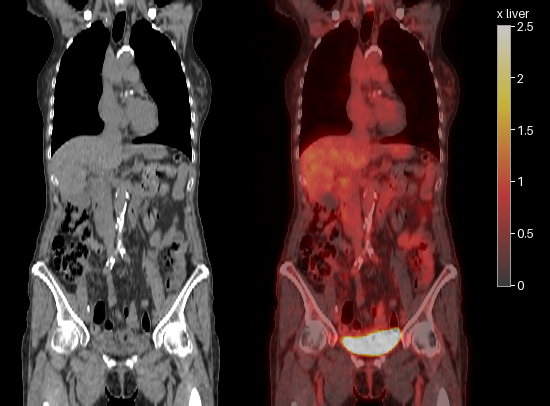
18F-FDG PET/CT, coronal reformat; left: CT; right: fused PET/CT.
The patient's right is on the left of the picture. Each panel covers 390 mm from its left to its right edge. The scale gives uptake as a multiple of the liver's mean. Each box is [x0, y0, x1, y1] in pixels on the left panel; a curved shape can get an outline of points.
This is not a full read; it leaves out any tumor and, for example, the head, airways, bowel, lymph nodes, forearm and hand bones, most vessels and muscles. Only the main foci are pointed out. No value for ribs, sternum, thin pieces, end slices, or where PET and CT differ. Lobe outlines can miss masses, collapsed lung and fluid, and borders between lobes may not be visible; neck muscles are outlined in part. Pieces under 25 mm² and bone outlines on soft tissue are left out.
The plane lies in the middle of the trunk.
The urinary bladder is at [98, 334, 148, 355], peak over 2.5 x liver, where the scale ends. The liver is at [53, 137, 131, 202] and [133, 144, 146, 149], here 1.0 times the whole liver's mean. Left lower lobe [134, 109, 190, 158]: mean uptake 0.2 times the liver's. Right lower lobe, [51, 109, 103, 152], mean uptake 0.3 times the liver's. The right middle lobe is at [54, 78, 101, 118], mean uptake 0.2 times the liver's. The left upper lobe is at [130, 22, 188, 118], mean uptake 0.2 times the liver's. Right upper lobe [56, 22, 107, 83]: mean uptake 0.2 times the liver's. Pancreas at [91, 181, 102, 199] and [133, 162, 143, 171]. The stomach is at [131, 144, 167, 158], mean uptake 0.8 times the liver's. Myocardium: outline 143,100 151,100 152,103 155,103 159,124 153,133 139,136 138,133 134,133 131,130 130,122 136,128 149,128 154,121 152,106 148,102 143,102. Left atrium: [128, 100, 139, 118]. Right atrium [97, 91, 124, 127]: mean uptake 0.7 times the liver's. The left ventricle is at [130, 103, 153, 127], mean uptake 0.6 times the liver's. Aorta [111, 50, 132, 83] and [114, 184, 127, 224] and [118, 237, 120, 243]: mean uptake 0.7 times the liver's. Left common iliac artery at [120, 250, 129, 261]. The left external iliac artery is at [152, 309, 155, 314]. Right iliac artery: [103, 253, 115, 274]. The right external iliac artery is at [86, 306, 89, 311]. Left external iliac or femoral vein at [152, 315, 157, 324]. Right external iliac or femoral vein at [85, 312, 91, 321]. Right common iliac vein: [108, 253, 110, 258]. The inferior vena cava is at [101, 181, 113, 246] and [101, 125, 121, 146], mean uptake 0.7 times the liver's. Portal and splenic vein at [88, 166, 104, 174]. The pulmonary artery is at [122, 66, 138, 83], mean uptake 0.7 times the liver's. The left gluteus medius is at [196, 281, 208, 336], mean uptake 0.3 times the liver's. Right gluteus medius [31, 287, 45, 333]: mean uptake 0.3 times the liver's. Left gluteus minimus, [186, 290, 199, 336], mean uptake 0.3 times the liver's. Right gluteus minimus, [43, 284, 55, 330], mean uptake 0.3 times the liver's. Left iliopsoas [146, 262, 178, 318] and [180, 365, 186, 374]: mean uptake 0.3 times the liver's. Right iliopsoas, [58, 281, 86, 318] and [53, 356, 63, 368], mean uptake 0.3 times the liver's. The left ilium and acetabulum are at outline 198,265 204,265 208,274 193,284 185,300 184,308 182,309 184,330 181,327 172,327 156,349 152,334 160,322 169,314 182,290 191,280, mean uptake 0.4 times the liver's. Left pubic bone: [125, 356, 136, 368]. The right ilium and acetabulum are at outline 37,262 44,262 45,268 61,290 67,305 74,312 76,318 83,322 89,337 87,346 81,346 80,340 72,330 69,330 68,327 61,327 58,324 57,306 53,290 42,277 32,271 33,265 36,265, mean uptake 0.5 times the liver's. Right pubic bone: [103, 356, 115, 368]. The left clavicle is at [149, 9, 154, 18]. The right clavicle is at [84, 12, 90, 21]. The left femur is at [164, 328, 192, 358] and [188, 387, 201, 405], mean uptake 0.2 times the liver's. The right femur is at [51, 328, 77, 352] and [43, 403, 48, 405], mean uptake 0.3 times the liver's. Vertebra at [115, 0, 122, 2]. The right ribs are at [87, 22, 91, 27] and [67, 37, 72, 49] and [56, 62, 59, 71] and [52, 78, 55, 86] and [51, 97, 53, 105] and [50, 112, 52, 118] and [48, 125, 51, 133] and [48, 147, 50, 158] and [51, 175, 57, 183]. Left ribs: [152, 25, 159, 30] and [171, 41, 175, 49] and [181, 62, 184, 71] and [187, 78, 189, 86] and [189, 97, 192, 105] and [191, 112, 194, 121] and [191, 128, 193, 140] and [192, 150, 194, 161] and [188, 178, 192, 190].